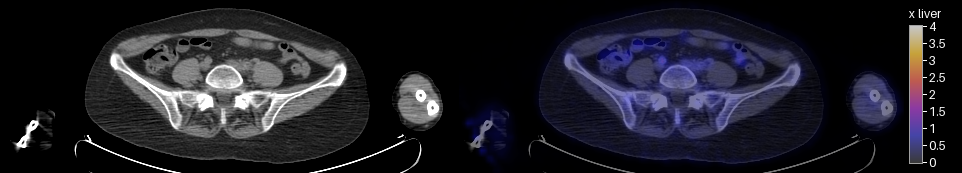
PET/CT with FDG, axial slice; left: CT; right: fused PET/CT.
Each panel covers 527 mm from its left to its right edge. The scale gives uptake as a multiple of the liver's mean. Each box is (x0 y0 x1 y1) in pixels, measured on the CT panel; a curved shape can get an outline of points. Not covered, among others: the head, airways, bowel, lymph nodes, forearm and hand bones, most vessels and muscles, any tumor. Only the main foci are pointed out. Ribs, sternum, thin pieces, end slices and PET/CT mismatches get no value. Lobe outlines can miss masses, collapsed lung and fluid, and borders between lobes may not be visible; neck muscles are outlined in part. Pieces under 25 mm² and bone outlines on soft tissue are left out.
Lower abdomen, at the iliac crests.
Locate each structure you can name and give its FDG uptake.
Left iliac artery at (241 61 251 69). The right iliac artery is at (205 57 210 62). Left iliac vein at (227 60 245 72). Right iliac vein at (200 60 209 70). Left deep back muscles, (228 114 259 137), mean uptake 0.3 times the liver's. Right deep back muscles (183 111 218 136): mean uptake 0.3 times the liver's. Left gluteus medius (277 86 335 121): mean uptake 0.2 times the liver's. Right gluteus medius, outline 118,72 127,75 154,95 164,107 165,115 130,89 119,78, mean uptake 0.3 times the liver's. Left psoas, (251 62 281 86), mean uptake 0.3 times the liver's. Left iliacus at (278 83 309 93). Right psoas, (173 59 199 84), mean uptake 0.3 times the liver's. Right iliacus: (142 76 169 89). The left ilium is at outline 342,63 345,74 339,85 321,87 290,99 279,109 271,126 264,130 262,118 271,105 274,93 292,94 307,89 322,81 337,64, mean uptake 0.4 times the liver's. Right ilium outline 113,53 118,54 130,70 151,85 175,93 176,106 181,116 177,128 172,126 165,106 154,93 127,73 112,66 110,62: mean uptake 0.5 times the liver's. Sacrum (176 91 212 108) and (236 91 272 107): mean uptake 0.5 times the liver's. Vertebra, (206 65 242 88) and (221 111 225 122), mean uptake 0.5 times the liver's.